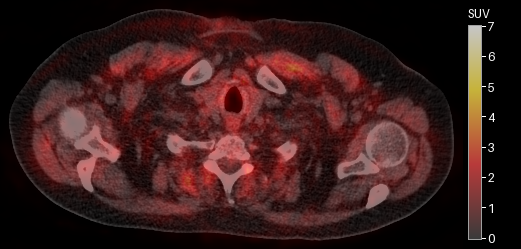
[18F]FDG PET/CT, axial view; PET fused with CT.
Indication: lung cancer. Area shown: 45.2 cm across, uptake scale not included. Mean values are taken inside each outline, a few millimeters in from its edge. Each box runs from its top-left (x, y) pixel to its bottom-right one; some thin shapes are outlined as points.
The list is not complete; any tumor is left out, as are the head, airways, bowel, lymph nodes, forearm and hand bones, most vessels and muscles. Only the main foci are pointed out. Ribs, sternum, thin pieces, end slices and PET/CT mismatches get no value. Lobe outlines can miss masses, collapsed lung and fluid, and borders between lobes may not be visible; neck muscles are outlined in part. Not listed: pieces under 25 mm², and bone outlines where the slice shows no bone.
Lower neck and top of the chest.
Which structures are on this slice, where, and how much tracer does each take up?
Outlined structures:
- Left thyroid lobe: (245, 90) to (262, 123)
- Right thyroid lobe: (203, 92) to (219, 122)
- Left deep back muscles: (234, 177) to (267, 205); SUVmean 1.4
- Right deep back muscles: (187, 171) to (219, 200); SUVmean 1.6
- Left clavicle: (258, 67) to (285, 93); SUVmean 0.9
- Right clavicle: (181, 61) to (211, 84); SUVmean 0.9
- Left humerus: (363, 122) to (408, 168); SUVmean 0.8
- Right humerus: (59, 107) to (90, 142); SUVmean 0.6
- Left scapula: (338, 149) to (381, 178) and (366, 184) to (389, 207); SUVmean 0.8
- Right scapula: (73, 123) to (118, 190); SUVmean 1.2
- Vertebra: outline (228, 135) (238, 137) (244, 143) (249, 159) (217, 157) (213, 160) (219, 170) (232, 175) (243, 164) (253, 166) (252, 170) (233, 181) (229, 194) (232, 203) (228, 202) (220, 178) (203, 167) (202, 162); SUVmean 1.7
- Right rib: (167, 135) to (211, 153)
- Left rib: (277, 143) to (295, 160)
A focus of increased uptake lies in the lower neck, left of the midline, at (287, 64) to (301, 71); peak SUV 3.5 in this picture.